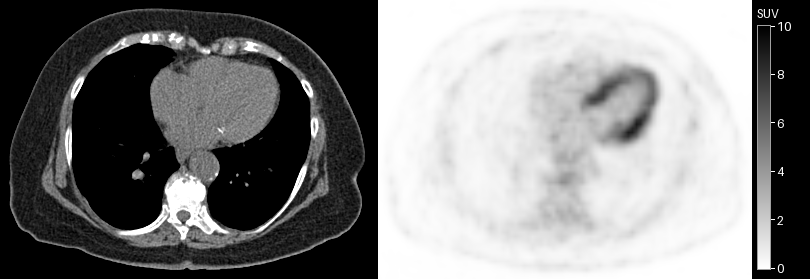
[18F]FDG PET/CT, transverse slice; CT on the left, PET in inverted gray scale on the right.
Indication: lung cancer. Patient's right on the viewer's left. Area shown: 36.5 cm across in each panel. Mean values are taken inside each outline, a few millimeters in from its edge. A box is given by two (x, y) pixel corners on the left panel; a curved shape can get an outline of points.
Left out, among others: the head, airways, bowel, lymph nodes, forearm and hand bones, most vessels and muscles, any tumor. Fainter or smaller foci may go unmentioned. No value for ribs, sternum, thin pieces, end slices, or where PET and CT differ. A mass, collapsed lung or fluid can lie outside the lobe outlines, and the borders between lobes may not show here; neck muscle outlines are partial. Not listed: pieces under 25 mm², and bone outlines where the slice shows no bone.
Chest.
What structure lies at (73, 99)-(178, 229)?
Right lower lobe, SUVmean 0.7.
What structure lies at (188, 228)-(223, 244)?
Left deep back muscles, SUVmean 0.9.
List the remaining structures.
Left atrium: (168, 114)-(219, 144); SUVmean 2.3
Vertebrae (parts of two levels): (168, 179)-(212, 234) and (176, 227)-(187, 238); SUVmean 2.6
Aorta: (191, 151)-(219, 181); SUVmean 2.2
Right deep back muscles: (148, 227)-(178, 243); SUVmean 1.1
Left ventricle: (205, 76)-(270, 135); SUVmean 3.4
Myocardium: outline (253, 67) (269, 70) (275, 76) (280, 85) (278, 106) (272, 120) (258, 135) (244, 143) (225, 143) (222, 136) (244, 133) (264, 117) (270, 106) (270, 82) (263, 75) (250, 75) (221, 97) (210, 101) (204, 109) (202, 101) (234, 74); SUVmean 6.4
Left lower lobe: (208, 110)-(309, 229); SUVmean 0.8
Left upper lobe: (271, 61)-(309, 117); SUVmean 0.6
Right middle lobe: (74, 44)-(172, 115); SUVmean 0.5
Right ventricle: (182, 57)-(252, 101); SUVmean 2.2
Right ribs: (107, 41)-(124, 53) and (71, 78)-(82, 98) and (65, 128)-(70, 164) and (124, 206)-(167, 234)
Right atrium: (150, 70)-(199, 123); SUVmean 2.0
Left ribs: (302, 81)-(312, 97) and (311, 119)-(316, 137) and (253, 165)-(306, 232) and (200, 207)-(227, 233)